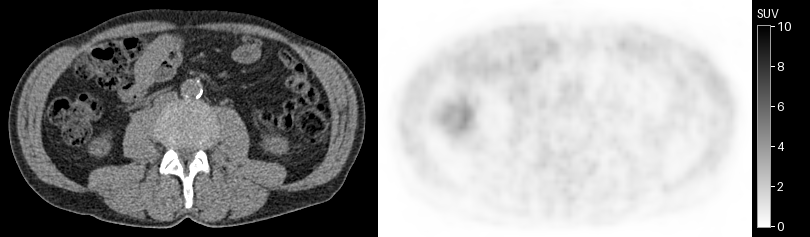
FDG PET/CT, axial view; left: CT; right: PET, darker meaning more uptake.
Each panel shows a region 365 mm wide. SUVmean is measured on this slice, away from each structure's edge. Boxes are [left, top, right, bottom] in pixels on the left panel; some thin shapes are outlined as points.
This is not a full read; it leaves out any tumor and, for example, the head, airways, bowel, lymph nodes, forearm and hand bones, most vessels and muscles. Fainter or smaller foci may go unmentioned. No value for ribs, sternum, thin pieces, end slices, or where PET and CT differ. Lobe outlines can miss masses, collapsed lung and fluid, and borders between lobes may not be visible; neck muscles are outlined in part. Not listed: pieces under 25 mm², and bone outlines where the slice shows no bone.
The slice passes through the abdomen.
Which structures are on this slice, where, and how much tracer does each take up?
Left kidney: [270, 140, 284, 152]. The right kidney is at [91, 137, 109, 153]. The aorta is at [181, 79, 201, 98], SUVmean 1.6. Inferior vena cava: [158, 91, 177, 101]. Left deep back muscles [196, 168, 263, 216]: SUVmean 0.8. The right deep back muscles are at [107, 171, 180, 218], SUVmean 0.7. Left psoas [218, 108, 247, 159]: SUVmean 0.8. Right psoas [124, 110, 157, 158]: SUVmean 1.1. Vertebrae (parts of two levels) at [159, 150, 177, 172] and [196, 151, 209, 172] and outline 175,159 180,163 184,179 190,176 193,160 198,159 201,163 201,169 190,180 192,202 189,207 185,206 182,177 177,173 165,173 168,165.